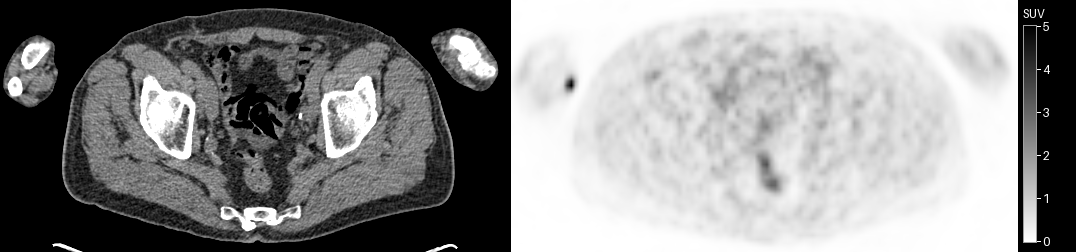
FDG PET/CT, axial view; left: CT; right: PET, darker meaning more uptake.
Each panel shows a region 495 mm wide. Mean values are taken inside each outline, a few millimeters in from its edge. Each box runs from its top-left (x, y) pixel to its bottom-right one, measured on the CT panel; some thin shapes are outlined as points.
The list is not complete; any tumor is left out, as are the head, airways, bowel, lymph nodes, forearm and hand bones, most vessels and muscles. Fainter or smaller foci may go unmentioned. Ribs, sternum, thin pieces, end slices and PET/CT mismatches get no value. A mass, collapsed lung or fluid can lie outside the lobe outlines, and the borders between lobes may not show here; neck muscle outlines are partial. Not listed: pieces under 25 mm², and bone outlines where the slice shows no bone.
Pelvis.
Outlined structures:
Left external iliac or femoral artery: (314, 59) to (328, 78)
Right external iliac or femoral artery: (181, 59) to (200, 75)
Right external iliac artery: (208, 81) to (214, 98)
Left external iliac or femoral vein: (304, 103) to (317, 120) and (314, 79) to (317, 88)
Right external iliac or femoral vein: (195, 73) to (217, 117); SUVmean about 1.7
Left gluteus maximus: (304, 153) to (422, 223); SUVmean about 0.6
Right gluteus maximus: (91, 150) to (219, 225); SUVmean about 0.6
Left gluteus medius: (363, 73) to (430, 158); SUVmean about 0.7
Right gluteus medius: (81, 84) to (123, 155); SUVmean about 0.7
Left gluteus minimus: outline (391, 72) (396, 73) (399, 87) (393, 122) (377, 142) (360, 149) (380, 117) (386, 76); SUVmean about 0.7
Right gluteus minimus: outline (117, 83) (125, 87) (126, 102) (140, 128) (150, 136) (154, 148) (131, 137) (114, 114) (112, 98); SUVmean about 0.8
Left iliopsoas: (324, 47) to (382, 86); SUVmean about 0.6
Right iliopsoas: (132, 50) to (190, 91); SUVmean about 0.7
Left ilium and acetabulum: (321, 76) to (376, 157); SUVmean about 0.8
Right ilium and acetabulum: (140, 76) to (194, 158); SUVmean about 0.8
Sacrum: (221, 206) to (300, 229); SUVmean about 0.6